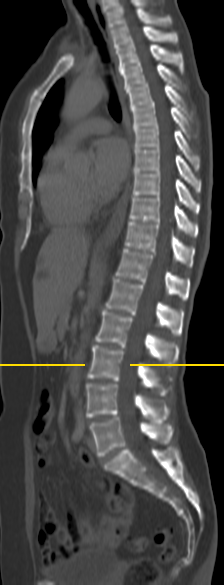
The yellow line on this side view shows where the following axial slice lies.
The line crosses the L3 vertebral body.
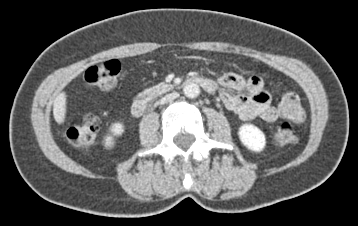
CT, axial slice, soft-tissue window.
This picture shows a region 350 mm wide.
Body composition at L3:
Subcutaneous fat: 180 cm²
Skeletal muscle: 113 cm², mean density 43 HU
Visceral fat: 124 cm²